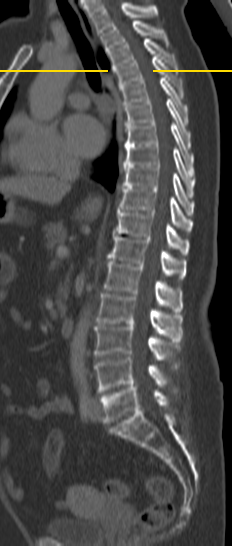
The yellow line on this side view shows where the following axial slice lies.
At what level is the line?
Level: T4.
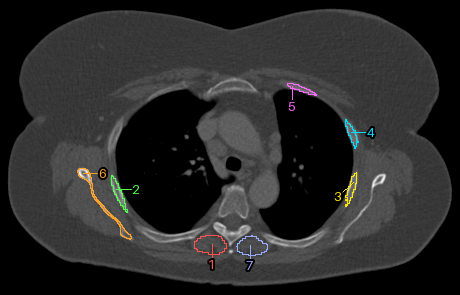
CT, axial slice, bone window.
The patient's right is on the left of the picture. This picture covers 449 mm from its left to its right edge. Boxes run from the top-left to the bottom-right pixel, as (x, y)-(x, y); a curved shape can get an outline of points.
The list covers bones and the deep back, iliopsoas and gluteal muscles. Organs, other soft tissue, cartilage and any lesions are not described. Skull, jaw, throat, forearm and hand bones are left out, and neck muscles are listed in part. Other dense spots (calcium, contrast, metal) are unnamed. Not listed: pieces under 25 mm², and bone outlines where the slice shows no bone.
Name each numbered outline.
1: right deep back muscles
2: right 4th rib
3: left 4th rib
4: left 3rd rib
5: left 2nd rib
6: right scapula
7: left deep back muscles
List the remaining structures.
T4 vertebra: (217, 186)-(249, 219) and outline (214, 223) (217, 226) (226, 227) (227, 230) (238, 230) (247, 226) (250, 229) (230, 245) (227, 238) (214, 229)
Left 5th rib: outline (322, 230) (324, 230) (323, 234) (315, 242) (306, 246) (279, 245) (270, 242) (261, 233) (296, 241) (309, 238)
Right 2nd rib: (146, 86)-(181, 100)
Right 3rd rib: (108, 122)-(121, 154)
Right 5th rib: (137, 225)-(207, 242)
Sternum: (208, 77)-(256, 95)
Left scapula: outline (380, 173) (385, 174) (385, 179) (374, 187) (370, 203) (348, 227) (342, 240) (336, 242) (344, 228) (368, 202) (372, 180)